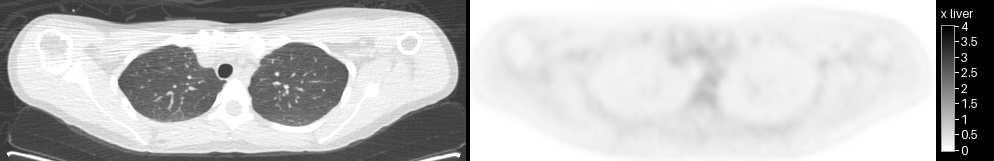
FDG PET/CT, axial slice (lung window); left: CT; right: PET, darker meaning more uptake.
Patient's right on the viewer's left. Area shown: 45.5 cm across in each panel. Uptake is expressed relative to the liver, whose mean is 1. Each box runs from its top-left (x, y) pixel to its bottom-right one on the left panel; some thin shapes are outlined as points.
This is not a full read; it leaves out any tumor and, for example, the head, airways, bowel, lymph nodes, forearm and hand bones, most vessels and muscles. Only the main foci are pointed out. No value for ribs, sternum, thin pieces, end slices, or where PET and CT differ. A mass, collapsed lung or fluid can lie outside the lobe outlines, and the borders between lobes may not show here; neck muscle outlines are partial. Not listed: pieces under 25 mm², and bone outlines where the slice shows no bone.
The slice passes through the chest.
Left lower lobe at (279, 117) to (315, 125). The left upper lobe is at (248, 43) to (347, 122), mean uptake 0.2 times the liver's. Right upper lobe (119, 47) to (224, 121): mean uptake 0.2 times the liver's. Left deep back muscles (236, 123) to (266, 140): mean uptake 0.5 times the liver's. Right deep back muscles, (196, 120) to (228, 137), mean uptake 0.4 times the liver's. Left clavicle: (249, 35) to (266, 55). Right clavicle (190, 30) to (212, 50): mean uptake 0.6 times the liver's. The left humerus is at (397, 31) to (421, 54), mean uptake 0.2 times the liver's. The right humerus is at (35, 28) to (73, 73), mean uptake 0.2 times the liver's. Left scapula at outline (371, 83) (378, 84) (376, 94) (366, 99) (338, 130) (320, 142) (322, 138) (332, 133) (352, 114) (367, 86). Right scapula outline (77, 60) (99, 105) (115, 120) (131, 128) (145, 143) (107, 115) (77, 83) (64, 79) (64, 72): mean uptake 0.5 times the liver's. Sternum: (212, 32) to (252, 45). The vertebra is at (207, 81) to (252, 128). The right ribs are at (161, 35) to (183, 45) and (124, 51) to (137, 63) and (112, 78) to (117, 94) and (215, 97) to (219, 105) and (122, 100) to (137, 119). Left ribs at (279, 37) to (291, 45) and (313, 41) to (329, 53) and (347, 63) to (355, 76) and (341, 88) to (349, 107) and (273, 123) to (318, 131).